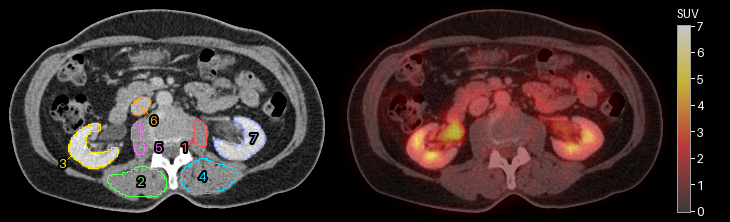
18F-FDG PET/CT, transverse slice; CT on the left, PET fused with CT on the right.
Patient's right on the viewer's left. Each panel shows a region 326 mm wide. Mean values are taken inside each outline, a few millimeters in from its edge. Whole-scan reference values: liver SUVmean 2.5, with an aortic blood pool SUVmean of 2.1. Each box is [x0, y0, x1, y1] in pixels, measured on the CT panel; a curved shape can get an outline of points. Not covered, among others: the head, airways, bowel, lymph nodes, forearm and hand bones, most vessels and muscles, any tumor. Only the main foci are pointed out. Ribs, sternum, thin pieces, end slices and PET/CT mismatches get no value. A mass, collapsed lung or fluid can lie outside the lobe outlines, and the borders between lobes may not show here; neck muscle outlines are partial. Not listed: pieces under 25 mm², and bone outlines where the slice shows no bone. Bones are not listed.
Abdomen.
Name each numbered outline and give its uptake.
1: left psoas, SUVmean 0.9
2: right deep back muscles, SUVmean 0.8
3: right kidney, SUVmean 3.2, above the liver
4: left deep back muscles, SUVmean 0.7
5: right psoas
6: inferior vena cava, SUVmean 1.9, below the liver
7: left kidney, SUVmean 3.0, above the liver
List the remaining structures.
Pancreas: [116, 81, 152, 103]; SUVmean 1.8, below the liver
Stomach: [134, 51, 163, 62]
Aorta: [156, 91, 172, 105]
On PET there is increased uptake at [230, 145, 237, 150] and [247, 132, 253, 140], in or next to the left kidney (brightest of these: peak SUV 4.6 in this picture). On PET there is increased uptake at [76, 134, 83, 147], [88, 151, 98, 159] and [107, 123, 123, 138], in or next to the right kidney (highest among them: peak SUV 5.6 in this picture).